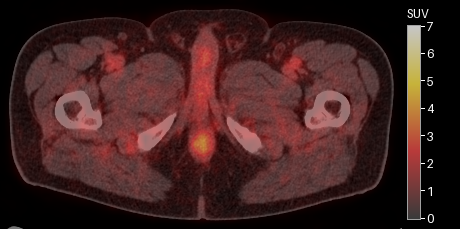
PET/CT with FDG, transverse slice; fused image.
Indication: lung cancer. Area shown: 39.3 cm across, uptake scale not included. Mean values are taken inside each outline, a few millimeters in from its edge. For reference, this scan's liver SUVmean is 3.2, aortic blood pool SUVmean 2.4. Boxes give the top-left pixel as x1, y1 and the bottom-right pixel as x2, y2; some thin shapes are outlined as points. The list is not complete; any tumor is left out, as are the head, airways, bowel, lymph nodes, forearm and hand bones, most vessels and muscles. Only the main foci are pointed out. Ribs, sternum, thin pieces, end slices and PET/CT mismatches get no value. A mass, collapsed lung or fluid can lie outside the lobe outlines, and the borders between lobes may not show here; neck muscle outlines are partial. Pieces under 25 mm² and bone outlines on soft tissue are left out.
The slice passes through the pelvis.
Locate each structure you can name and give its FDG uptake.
[{"structure": "left gluteus maximus", "location": "x1=245 y1=138 x2=352 y2=200", "uptake": "SUVmean 0.8"}, {"structure": "right gluteus maximus", "location": "x1=48 y1=138 x2=167 y2=199", "uptake": "SUVmean 0.8"}, {"structure": "left inferior pubic (ischiopubic) ramus and ischium", "location": "x1=227 y1=115 x2=261 y2=151", "uptake": "SUVmean 1.3"}, {"structure": "right inferior pubic (ischiopubic) ramus and ischium", "location": "x1=137 y1=114 x2=175 y2=150", "uptake": "SUVmean 1.3"}, {"structure": "left femur", "location": "x1=305 y1=90 x2=349 y2=128", "uptake": "SUVmean 1.0"}, {"structure": "right femur", "location": "x1=55 y1=90 x2=101 y2=129", "uptake": "SUVmean 1.0"}]